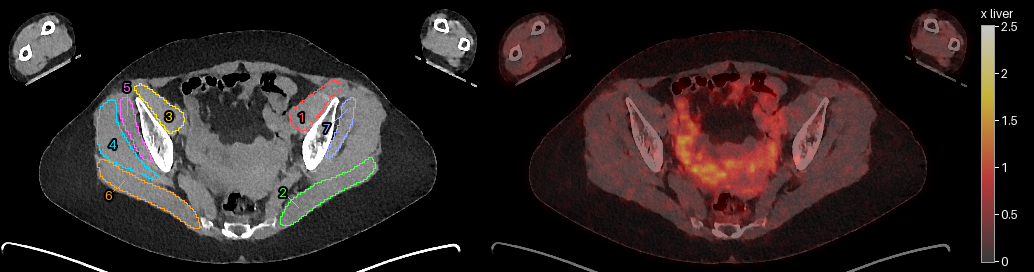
FDG PET/CT, axial view; CT on the left, PET fused with CT on the right.
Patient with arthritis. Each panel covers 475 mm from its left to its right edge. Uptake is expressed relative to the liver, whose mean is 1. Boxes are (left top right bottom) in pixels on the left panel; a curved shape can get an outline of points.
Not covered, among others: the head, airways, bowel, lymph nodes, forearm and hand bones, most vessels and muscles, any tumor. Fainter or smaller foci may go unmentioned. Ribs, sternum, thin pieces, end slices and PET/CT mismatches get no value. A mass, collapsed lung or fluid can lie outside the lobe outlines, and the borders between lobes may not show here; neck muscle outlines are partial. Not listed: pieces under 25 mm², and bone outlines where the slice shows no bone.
Pelvic level.
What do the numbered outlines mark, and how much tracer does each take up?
1: left iliopsoas, mean uptake 0.3 times the liver's
2: left gluteus maximus, mean uptake 0.2 times the liver's
3: right iliopsoas, mean uptake 0.3 times the liver's
4: right gluteus medius, mean uptake 0.2 times the liver's
5: right gluteus minimus, mean uptake 0.2 times the liver's
6: right gluteus maximus, mean uptake 0.2 times the liver's
7: left gluteus minimus, mean uptake 0.2 times the liver's
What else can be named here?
Left external iliac artery: (287 108 293 118)
Left external iliac vein: (287 122 295 133)
Right external iliac vein: (179 119 187 134)
Left gluteus medius: (321 95 380 174); mean uptake 0.2 times the liver's
Left ilium: (303 98 339 170); mean uptake 0.4 times the liver's
Right ilium: (135 96 171 170); mean uptake 0.3 times the liver's
Sacrum: (221 219 276 238) and (202 219 213 227)